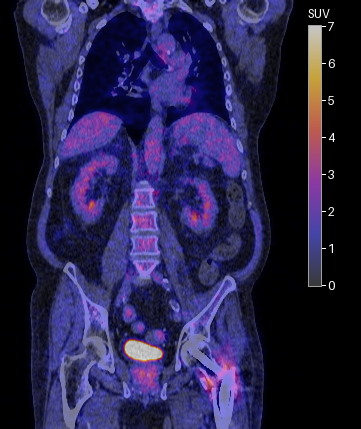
PET/CT with FDG, coronal reformat; fused image.
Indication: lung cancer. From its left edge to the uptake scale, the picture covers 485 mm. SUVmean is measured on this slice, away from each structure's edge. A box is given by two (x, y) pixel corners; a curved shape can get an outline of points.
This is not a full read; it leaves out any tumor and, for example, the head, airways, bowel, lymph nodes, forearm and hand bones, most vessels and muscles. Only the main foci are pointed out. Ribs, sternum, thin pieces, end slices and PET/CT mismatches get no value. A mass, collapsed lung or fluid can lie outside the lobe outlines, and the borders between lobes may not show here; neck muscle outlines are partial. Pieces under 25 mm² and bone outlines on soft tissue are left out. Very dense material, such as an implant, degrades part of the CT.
The plane lies in the middle of the trunk.
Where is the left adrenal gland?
At (173, 150)-(180, 156).
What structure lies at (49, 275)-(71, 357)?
Right gluteus medius, SUVmean about 1.1.
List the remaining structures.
Spleen: (173, 114)-(239, 177); SUVmean about 1.9
Left ribs: (169, 0)-(191, 12) and (204, 24)-(211, 31) and (216, 43)-(220, 50) and (221, 58)-(225, 66) and (224, 71)-(229, 80) and (226, 84)-(231, 95) and (226, 101)-(231, 111) and (230, 118)-(235, 128) and (237, 141)-(242, 153) and (242, 170)-(245, 177) and (248, 202)-(250, 207)
Right femur: (59, 339)-(105, 428); SUVmean about 0.7
Left gluteus minimus: (213, 298)-(228, 346); SUVmean about 1.1
Left upper lobe: (169, 13)-(221, 85); SUVmean about 0.7
Right ilium and acetabulum: outline (66, 262) (73, 264) (76, 278) (87, 297) (103, 307) (107, 313) (107, 331) (113, 360) (112, 372) (106, 368) (101, 368) (98, 364) (103, 357) (102, 350) (95, 344) (85, 344) (83, 340) (84, 307) (79, 290) (63, 271); SUVmean about 1.1
Left femur: (181, 339)-(236, 428); SUVmean about 1.3
Left humerus: (237, 0)-(267, 23); SUVmean about 0.5
Urinary bladder: (124, 341)-(161, 357); peak over SUV 7, where the scale ends
Left lower lobe: (166, 77)-(229, 125); SUVmean about 0.8
Left gluteus medius: (228, 292)-(241, 342); SUVmean about 0.9
Right lower lobe: (70, 73)-(149, 143) and (135, 82)-(139, 83); SUVmean about 0.6
Left ilium and acetabulum: outline (225, 275) (229, 275) (233, 279) (234, 287) (222, 298) (212, 317) (208, 328) (209, 340) (206, 344) (193, 342) (187, 347) (183, 356) (184, 362) (181, 363) (178, 370) (175, 370) (180, 333) (185, 324) (196, 317) (215, 297); SUVmean about 1.2
Right kidney: (69, 155)-(117, 224); SUVmean about 2.3
Pulmonary artery: (169, 52)-(184, 68); SUVmean about 1.7
Left iliac vein: (152, 270)-(161, 282)
Right upper lobe: (84, 13)-(144, 74); SUVmean about 0.6
Right iliopsoas: outline (123, 208) (125, 208) (127, 214) (125, 267) (111, 288) (108, 304) (103, 306) (88, 297) (79, 280) (79, 274) (91, 285) (103, 284) (102, 268) (105, 249); SUVmean about 0.9
Right inferior pubic (ischiopubic) ramus and ischium: (123, 382)-(129, 396)
Right gluteus minimus: (65, 292)-(84, 351); SUVmean about 1.3
Right ribs: (96, 21)-(104, 29) and (86, 43)-(90, 50) and (79, 56)-(83, 65) and (77, 69)-(81, 78) and (74, 82)-(78, 91) and (72, 96)-(76, 104) and (68, 111)-(72, 121) and (61, 129)-(65, 140) and (54, 157)-(58, 168) and (48, 189)-(50, 196)
Left inferior pubic (ischiopubic) ramus: (160, 382)-(165, 400)
Left clavicle: (205, 0)-(214, 5)
Right clavicle: (86, 0)-(97, 8)
Pancreas: (207, 163)-(212, 168)
Vertebrae (parts of 7 levels): (124, 0)-(162, 16) and (146, 17)-(158, 21) and (140, 180)-(146, 183) and (132, 187)-(153, 207) and (130, 212)-(156, 231) and (130, 236)-(158, 254) and (133, 260)-(158, 276); SUVmean about 2.3
Stomach: (174, 137)-(186, 147)
Left iliac artery: (169, 300)-(179, 310) and (162, 279)-(170, 289)
Right iliac vein: (115, 274)-(130, 304); SUVmean about 1.4
Left iliopsoas: outline (162, 214) (165, 215) (180, 249) (184, 271) (190, 283) (191, 291) (194, 294) (200, 294) (219, 283) (214, 297) (189, 319) (184, 319) (181, 303) (173, 289) (171, 279) (166, 273) (161, 244) (160, 215); SUVmean about 1.0
Right humerus: (41, 0)-(69, 25); SUVmean about 0.5
Portal and splenic vein: (204, 157)-(209, 162)
Left kidney: (181, 178)-(217, 233); SUVmean about 2.2
Left external iliac vein: (173, 311)-(180, 321)
Right scapula: (54, 13)-(70, 33) and (79, 2)-(87, 12); SUVmean about 1.1
Left atrium: (150, 75)-(178, 98); SUVmean about 1.4
Aorta: (144, 116)-(162, 175) and (157, 34)-(174, 50); SUVmean about 2.0
Liver: (61, 112)-(121, 160); SUVmean about 2.1
Left scapula: (219, 0)-(225, 3) and (239, 19)-(243, 23)
On PET there is increased uptake at (193, 215)-(195, 218), in or next to the left kidney (peak SUV 4.3 in this picture). On PET there is increased uptake at (90, 202)-(92, 207), in or next to the right kidney (peak SUV 4.7 in this picture).